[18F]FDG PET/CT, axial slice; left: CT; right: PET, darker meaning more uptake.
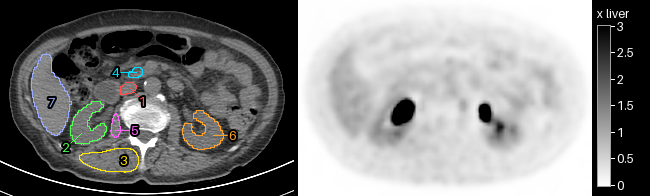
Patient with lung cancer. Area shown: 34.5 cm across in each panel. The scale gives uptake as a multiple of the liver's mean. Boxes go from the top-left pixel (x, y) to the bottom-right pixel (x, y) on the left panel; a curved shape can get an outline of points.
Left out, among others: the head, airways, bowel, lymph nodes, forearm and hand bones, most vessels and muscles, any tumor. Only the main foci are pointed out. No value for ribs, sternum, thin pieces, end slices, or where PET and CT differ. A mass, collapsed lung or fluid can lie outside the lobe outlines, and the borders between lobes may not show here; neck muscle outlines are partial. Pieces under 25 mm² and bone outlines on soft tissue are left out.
The slice passes through the abdomen.
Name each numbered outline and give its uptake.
1: inferior vena cava
2: right kidney, mean uptake 1.2 times the liver's
3: right deep back muscles, mean uptake 0.5 times the liver's
4: pancreas
5: right psoas
6: left kidney, mean uptake 1.1 times the liver's
7: liver, here 1.0 times the whole liver's mean
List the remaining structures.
Aorta: (143, 77) to (160, 93); mean uptake 0.8 times the liver's
Left deep back muscles: (147, 149) to (205, 174); mean uptake 0.4 times the liver's
Left psoas: (169, 112) to (178, 141)
Vertebra: (121, 101) to (168, 132) and outline (131, 135) (143, 144) (146, 144) (154, 138) (156, 139) (152, 146) (146, 148) (143, 155) (142, 167) (140, 167) (140, 147) (131, 143) (128, 139)
Right rib: (59, 145) to (70, 149)
Left rib: (229, 146) to (237, 151)
On PET there is increased uptake at (181, 103) to (193, 122) and (198, 122) to (205, 133), in or next to the left kidney (highest among them: peak over 3 x liver, where the scale ends). Increased uptake in or close to the right kidney lies at (93, 98) to (116, 125); peak over 3 x liver, where the scale ends.